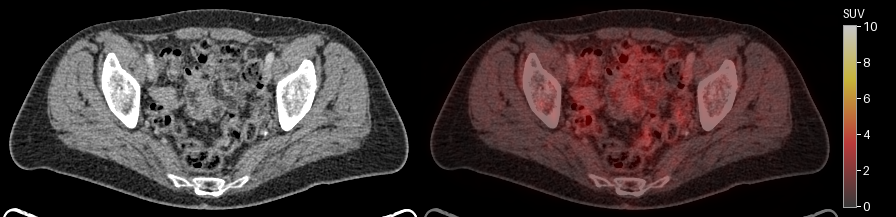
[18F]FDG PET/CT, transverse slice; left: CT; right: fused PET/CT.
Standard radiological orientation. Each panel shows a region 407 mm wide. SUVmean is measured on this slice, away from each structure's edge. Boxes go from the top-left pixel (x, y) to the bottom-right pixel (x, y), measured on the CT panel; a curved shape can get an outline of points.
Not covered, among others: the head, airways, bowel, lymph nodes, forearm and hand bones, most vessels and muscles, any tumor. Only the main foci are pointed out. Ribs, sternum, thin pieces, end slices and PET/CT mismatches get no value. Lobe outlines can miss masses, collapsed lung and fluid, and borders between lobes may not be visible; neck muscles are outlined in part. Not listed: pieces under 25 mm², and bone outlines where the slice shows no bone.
Pelvic level.
Left external iliac or femoral artery: (265, 51) to (273, 63). The right external iliac or femoral artery is at (145, 53) to (153, 64). Left external iliac or femoral vein: (264, 62) to (270, 81). Right external iliac vein at (147, 64) to (156, 81). The left gluteus maximus is at outline (345, 125) (363, 125) (358, 146) (307, 161) (269, 180) (256, 180) (260, 171) (297, 140), SUVmean about 0.7. Right gluteus maximus, outline (54, 116) (73, 124) (90, 125) (116, 137) (158, 165) (170, 183) (157, 183) (132, 167) (65, 143) (54, 126), SUVmean about 0.7. The left gluteus medius is at (302, 59) to (366, 132), SUVmean about 1.0. Right gluteus medius, (48, 57) to (90, 123), SUVmean about 1.0. The left gluteus minimus is at outline (330, 57) (338, 62) (335, 89) (323, 110) (307, 119) (316, 103), SUVmean about 1.1. The right gluteus minimus is at outline (83, 56) (89, 56) (93, 83) (112, 115) (96, 109) (80, 90) (79, 65), SUVmean about 1.0. Left iliopsoas, (273, 37) to (315, 78), SUVmean about 1.2. The right iliopsoas is at (103, 36) to (144, 79), SUVmean about 1.1. Left ilium (276, 59) to (315, 130): SUVmean about 1.4. Right ilium, (102, 53) to (139, 127), SUVmean about 1.4. Sacrum (168, 174) to (247, 195): SUVmean about 1.1.